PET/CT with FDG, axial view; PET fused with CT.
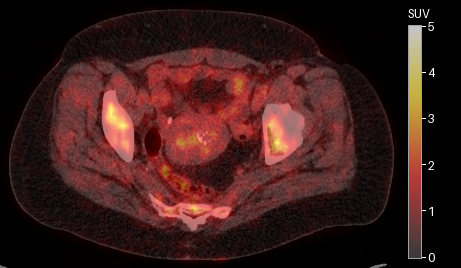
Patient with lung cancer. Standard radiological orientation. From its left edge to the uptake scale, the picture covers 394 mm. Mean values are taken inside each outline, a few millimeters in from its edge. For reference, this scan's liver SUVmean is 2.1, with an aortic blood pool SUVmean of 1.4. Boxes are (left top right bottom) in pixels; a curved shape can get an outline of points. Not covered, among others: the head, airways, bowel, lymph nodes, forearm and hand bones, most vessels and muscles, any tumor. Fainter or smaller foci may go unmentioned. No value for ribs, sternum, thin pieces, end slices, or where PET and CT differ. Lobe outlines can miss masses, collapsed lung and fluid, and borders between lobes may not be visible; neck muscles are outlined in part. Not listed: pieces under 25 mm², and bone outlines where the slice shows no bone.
Pelvic level.
On this slice:
- Left external iliac or femoral artery: (258 84 267 94)
- Right external iliac or femoral artery: (140 87 147 99)
- Left external iliac or femoral vein: (251 92 262 113)
- Right external iliac or femoral vein: (143 98 153 114)
- Left gluteus maximus: outline 345,152 351,152 353,158 353,174 345,185 336,190 297,197 245,222 232,222 232,215 266,187 292,175 316,174 330,169; SUVmean 0.6
- Right gluteus maximus: outline 54,155 124,187 147,203 156,220 145,222 80,193 58,174 52,159; SUVmean 0.7
- Left gluteus medius: (309 97 344 166); SUVmean 0.8
- Right gluteus medius: (54 77 117 173); SUVmean 0.9
- Left gluteus minimus: outline 314,89 318,90 324,107 324,131 310,151 292,160 315,125 317,109 312,99; SUVmean 0.8
- Right gluteus minimus: (85 81 111 151); SUVmean 1.0
- Left iliopsoas: (266 77 294 102); SUVmean 1.0
- Right iliopsoas: (109 70 141 119); SUVmean 1.1
- Left ilium and acetabulum: (263 103 304 163); SUVmean 2.0
- Right ilium: (101 90 133 162); SUVmean 2.3
- Sacrum: outline 149,195 169,207 180,203 207,204 212,209 228,206 230,211 225,217 209,214 204,222 197,223 191,230 181,217 158,213; SUVmean 1.8
- Left femur: (286 109 306 133)